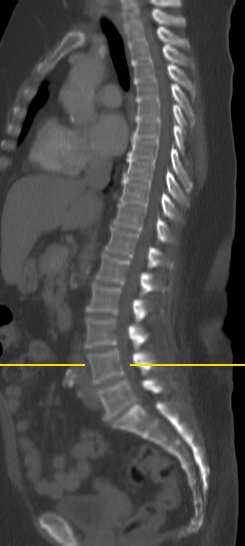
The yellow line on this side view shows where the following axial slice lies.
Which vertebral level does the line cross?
The line runs through the body of L4.
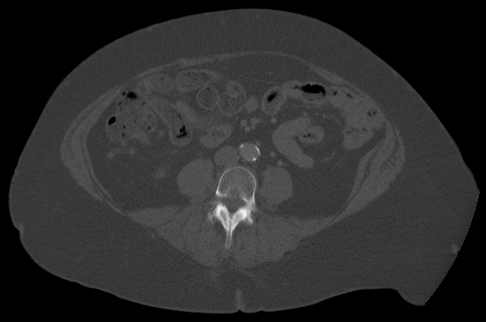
Axial CT, bone window.
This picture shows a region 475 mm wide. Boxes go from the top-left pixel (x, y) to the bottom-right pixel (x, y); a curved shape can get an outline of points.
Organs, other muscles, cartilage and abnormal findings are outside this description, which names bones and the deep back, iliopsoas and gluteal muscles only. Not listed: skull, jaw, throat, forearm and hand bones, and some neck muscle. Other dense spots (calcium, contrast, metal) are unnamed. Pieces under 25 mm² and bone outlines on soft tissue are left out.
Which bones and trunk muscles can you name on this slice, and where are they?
[{"structure": "L4 vertebra", "location": "(209, 166) to (256, 247)"}, {"structure": "left deep back muscles", "location": "(235, 218) to (294, 265)"}, {"structure": "right deep back muscles", "location": "(162, 214) to (222, 262)"}, {"structure": "left psoas", "location": "(263, 167) to (290, 203)"}, {"structure": "right psoas", "location": "(178, 160) to (213, 197)"}]